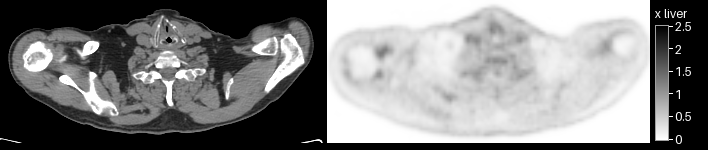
18F-FDG PET/CT, axial view; CT on the left, PET in inverted gray scale on the right.
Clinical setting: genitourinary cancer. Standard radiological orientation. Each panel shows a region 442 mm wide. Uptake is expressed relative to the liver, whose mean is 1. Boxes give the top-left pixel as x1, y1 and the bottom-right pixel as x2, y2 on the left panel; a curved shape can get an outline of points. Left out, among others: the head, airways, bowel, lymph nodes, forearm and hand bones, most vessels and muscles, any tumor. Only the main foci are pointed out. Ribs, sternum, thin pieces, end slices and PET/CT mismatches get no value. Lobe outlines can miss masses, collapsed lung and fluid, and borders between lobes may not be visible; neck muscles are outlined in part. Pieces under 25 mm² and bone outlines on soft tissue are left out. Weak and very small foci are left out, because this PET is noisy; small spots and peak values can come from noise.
Level of the thoracic inlet.
Right thyroid lobe at x1=150 y1=38 x2=153 y2=44. The left deep back muscles are at x1=174 y1=80 x2=195 y2=105, mean uptake 0.5 times the liver's. Right deep back muscles x1=143 y1=82 x2=163 y2=105: mean uptake 0.5 times the liver's. The left clavicle is at x1=252 y1=38 x2=278 y2=54, mean uptake 0.6 times the liver's. Right clavicle x1=82 y1=41 x2=98 y2=55: mean uptake 0.4 times the liver's. The right humerus is at x1=23 y1=42 x2=53 y2=72, mean uptake 0.2 times the liver's. Left scapula, outline 288,34 295,40 301,51 302,63 265,91 267,83 282,61 281,40, mean uptake 0.3 times the liver's. The right scapula is at outline 91,74 96,75 94,88 97,94 103,100 113,104 116,114 111,114 111,108 108,106 96,112 79,90 59,79 67,75 80,88 86,89 89,86 88,76 and x1=56 y1=48 x2=84 y2=64, mean uptake 0.5 times the liver's. Vertebrae (parts of three levels) x1=163 y1=51 x2=171 y2=52 and x1=145 y1=56 x2=186 y2=68 and x1=176 y1=69 x2=195 y2=80 and x1=142 y1=71 x2=161 y2=83 and x1=164 y1=81 x2=173 y2=105: mean uptake 0.9 times the liver's. Right rib at x1=133 y1=71 x2=145 y2=78. Left rib: x1=193 y1=69 x2=205 y2=74.